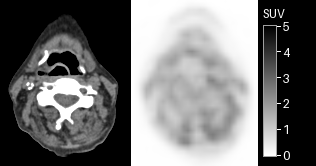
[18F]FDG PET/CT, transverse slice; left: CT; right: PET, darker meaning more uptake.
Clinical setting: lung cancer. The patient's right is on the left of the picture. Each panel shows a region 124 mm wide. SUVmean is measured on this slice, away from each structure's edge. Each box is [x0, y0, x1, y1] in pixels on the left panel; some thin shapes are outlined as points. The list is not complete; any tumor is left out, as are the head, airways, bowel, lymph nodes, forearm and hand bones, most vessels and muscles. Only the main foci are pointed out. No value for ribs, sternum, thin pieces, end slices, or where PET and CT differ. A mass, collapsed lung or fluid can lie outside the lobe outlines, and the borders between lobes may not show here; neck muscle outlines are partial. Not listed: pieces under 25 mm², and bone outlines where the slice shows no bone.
Middle of the neck.
Anatomy and uptake:
Cervical vertebra: outline 64,78 91,87 95,94 87,94 87,89 81,86 78,91 82,96 91,96 91,105 73,109 69,113 72,123 64,118 60,128 56,128 61,113 51,103 41,105 38,95 44,91 41,88 44,83; SUVmean about 1.5